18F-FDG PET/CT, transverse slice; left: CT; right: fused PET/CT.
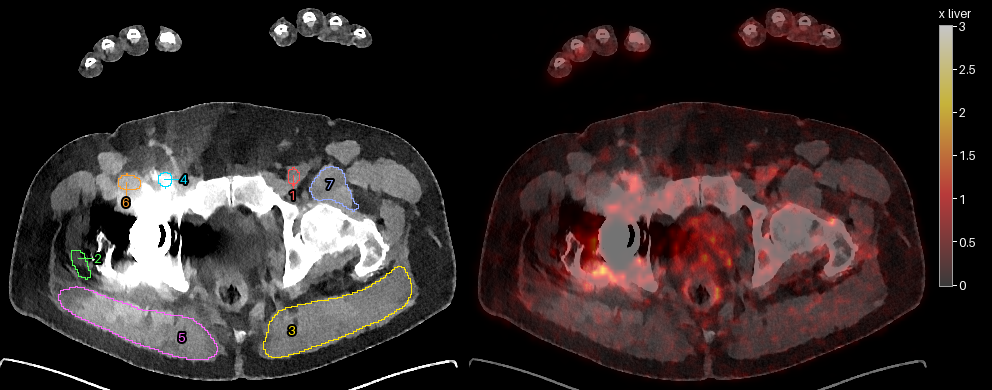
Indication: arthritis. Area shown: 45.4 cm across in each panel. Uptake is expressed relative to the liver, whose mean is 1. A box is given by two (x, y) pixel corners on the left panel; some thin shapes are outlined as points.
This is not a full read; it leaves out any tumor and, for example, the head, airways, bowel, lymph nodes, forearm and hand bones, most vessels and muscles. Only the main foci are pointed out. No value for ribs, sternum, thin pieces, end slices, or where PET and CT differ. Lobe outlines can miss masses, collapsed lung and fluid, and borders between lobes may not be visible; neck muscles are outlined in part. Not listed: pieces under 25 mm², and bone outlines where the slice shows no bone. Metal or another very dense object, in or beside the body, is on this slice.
Pelvis.
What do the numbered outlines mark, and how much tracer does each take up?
1: left femoral vein
2: right gluteus medius, mean uptake 0.3 times the liver's
3: left gluteus maximus, mean uptake 0.2 times the liver's
4: right femoral vein
5: right gluteus maximus, mean uptake 0.2 times the liver's
6: right iliopsoas, mean uptake 0.2 times the liver's
7: left iliopsoas, mean uptake 0.1 times the liver's
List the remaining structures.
Left femoral artery: (298, 164)-(308, 174)
Right femoral artery: (149, 169)-(157, 179)
Left hip bone: outline (257, 175) (278, 197) (299, 210) (291, 224) (293, 234) (299, 233) (300, 240) (322, 252) (321, 259) (291, 286) (283, 286) (286, 250) (282, 210) (274, 205) (267, 212) (258, 214) (248, 206) (232, 202) (234, 177); mean uptake 0.4 times the liver's
Right hip bone: (132, 178)-(228, 293); mean uptake 0.5 times the liver's
Coccyx or lowest sacrum: (235, 330)-(245, 340)
Left femur: (299, 203)-(391, 276); mean uptake 0.2 times the liver's
Right femur: (126, 211)-(160, 264) and (92, 251)-(119, 277); mean uptake 0.1 times the liver's